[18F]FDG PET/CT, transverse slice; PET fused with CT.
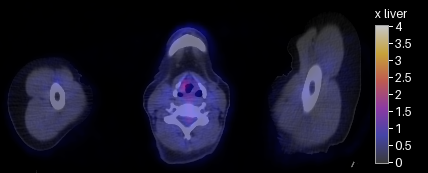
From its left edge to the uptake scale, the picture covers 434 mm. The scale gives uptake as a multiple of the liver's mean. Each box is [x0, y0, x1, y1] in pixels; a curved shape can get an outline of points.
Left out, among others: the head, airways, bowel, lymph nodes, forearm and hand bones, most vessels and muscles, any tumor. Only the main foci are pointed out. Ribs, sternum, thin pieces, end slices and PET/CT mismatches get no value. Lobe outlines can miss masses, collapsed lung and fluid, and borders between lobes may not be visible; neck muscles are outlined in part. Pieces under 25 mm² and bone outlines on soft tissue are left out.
Level of the middle cervical spine.
The left humerus is at [302, 65, 320, 110], mean uptake 0.4 times the liver's. Right humerus [50, 84, 64, 109]: mean uptake 0.2 times the liver's. Cervical vertebra at [165, 103, 207, 139].
Focal uptake at the level of the middle of the neck, near the midline, in front of the spine, at [182, 82, 187, 89]: peak uptake 1.7 times the liver's mean.